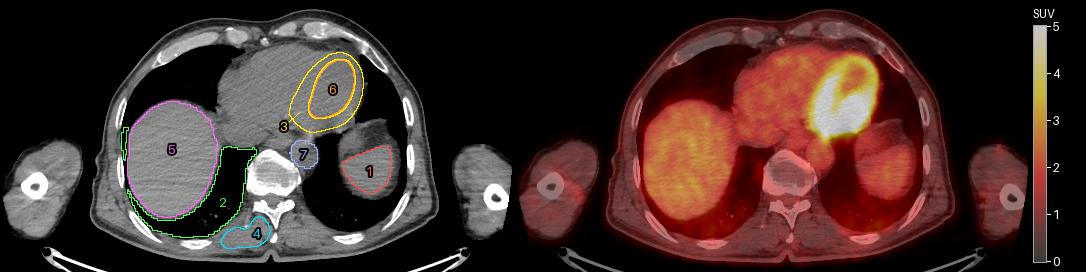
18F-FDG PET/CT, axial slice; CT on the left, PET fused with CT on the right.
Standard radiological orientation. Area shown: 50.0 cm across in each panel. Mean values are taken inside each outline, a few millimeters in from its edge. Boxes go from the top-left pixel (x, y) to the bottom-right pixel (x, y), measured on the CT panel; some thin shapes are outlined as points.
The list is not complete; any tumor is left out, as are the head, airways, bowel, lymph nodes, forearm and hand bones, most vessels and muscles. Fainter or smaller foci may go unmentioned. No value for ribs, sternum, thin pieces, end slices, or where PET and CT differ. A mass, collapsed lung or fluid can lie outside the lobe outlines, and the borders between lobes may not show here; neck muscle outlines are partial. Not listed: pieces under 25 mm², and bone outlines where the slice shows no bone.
Level of the lung bases and upper abdomen.
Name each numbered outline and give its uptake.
1: spleen, mean SUV 2.0, below the liver
2: lower lobe of the right lung, mean SUV 1.3, below the liver
3: heart muscle, mean SUV 4.5, above the liver
4: right paraspinal muscles, mean SUV 0.8
5: liver, mean SUV 2.5
6: left ventricle, mean SUV 3.5, above the liver
7: aorta, mean SUV 2.1, below the liver
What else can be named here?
Lower lobe of the left lung: (303, 120) to (405, 231); mean SUV 1.3, below the liver
Middle lobe of the right lung: (123, 44) to (242, 126); mean SUV 0.5, well below the liver
Upper lobe of the left lung: (358, 55) to (404, 122); mean SUV 0.6, well below the liver
Stomach with its contents: (345, 134) to (359, 148)
Right atrium: (219, 72) to (274, 127); mean SUV 2.0, below the liver
Right ventricle: (241, 44) to (327, 114); mean SUV 2.1, below the liver
IVC: (223, 122) to (267, 146); mean SUV 1.9, below the liver
Left paraspinal muscles: (280, 214) to (326, 246); mean SUV 0.8
Left humerus: (484, 183) to (508, 209); mean SUV 0.5
Right humerus: (21, 172) to (47, 198); mean SUV 0.5
Vertebrae (parts of three levels): (262, 151) to (290, 165) and (247, 170) to (294, 195) and outline (290, 203) (293, 206) (280, 214) (276, 226) (265, 213) (253, 210) (256, 204) (265, 204) (269, 209) (274, 210) and (271, 234) to (276, 242)
Right ribs: (152, 60) to (158, 67) and (116, 100) to (125, 129) and (118, 159) to (123, 187) and (130, 213) to (160, 242) and (184, 240) to (211, 248)
Left ribs: (366, 49) to (388, 73) and (403, 99) to (412, 125) and (407, 147) to (413, 173) and (383, 196) to (407, 229) and (333, 235) to (360, 243)